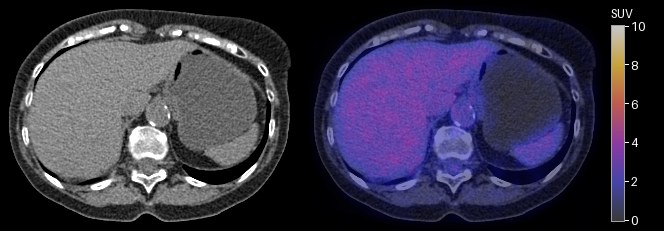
PET/CT with FDG, axial slice; CT on the left, PET fused with CT on the right.
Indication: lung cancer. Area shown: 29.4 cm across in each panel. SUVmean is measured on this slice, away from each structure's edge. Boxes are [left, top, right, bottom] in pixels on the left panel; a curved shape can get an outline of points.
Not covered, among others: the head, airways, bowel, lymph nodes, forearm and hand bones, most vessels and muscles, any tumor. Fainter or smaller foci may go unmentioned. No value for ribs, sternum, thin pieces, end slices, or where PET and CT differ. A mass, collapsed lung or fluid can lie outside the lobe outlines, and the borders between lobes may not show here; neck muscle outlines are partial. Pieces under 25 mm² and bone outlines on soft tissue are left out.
Level of the lung bases and upper abdomen.
Structures:
- Liver: [29, 39, 197, 175]; SUVmean 2.9
- Left lower lobe: outline 267,104 269,117 265,143 254,163 242,174 223,183 207,183 186,171 184,165 190,169 216,172 236,167 248,159 266,132
- Spleen: [204, 124, 257, 164]; SUVmean 2.4
- Stomach: [163, 48, 256, 149]; SUVmean 0.7
- Aorta: [146, 102, 169, 126]; SUVmean 2.4
- Inferior vena cava: [120, 105, 131, 115]
- Left deep back muscles: [155, 181, 211, 204]; SUVmean 1.0
- Right deep back muscles: [89, 182, 143, 203]; SUVmean 0.9
- Vertebrae (parts of two levels): [134, 129, 163, 140] and [132, 152, 165, 158] and [132, 173, 165, 191]
- Right ribs: [61, 40, 69, 47] and [32, 64, 42, 78] and [26, 93, 31, 106] and [23, 128, 28, 144] and [46, 173, 63, 188] and [92, 179, 111, 189]
- Left ribs: [230, 45, 246, 57] and [258, 64, 268, 75] and [267, 90, 273, 101] and [269, 119, 274, 137] and [238, 164, 256, 181] and [185, 176, 205, 186]